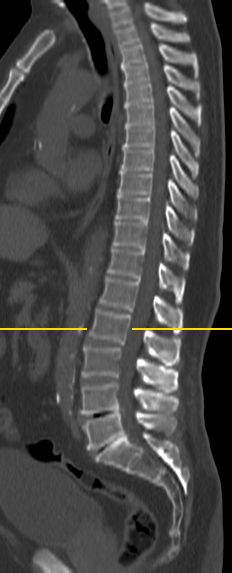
Sagittal CT along the spine; the yellow line, broken over the vertebra, marks the level of the next picture.
Level: L2.
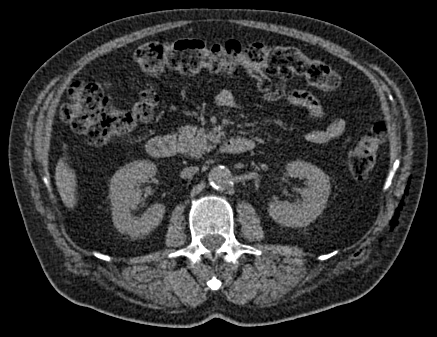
Transverse CT slice, soft-tissue window.
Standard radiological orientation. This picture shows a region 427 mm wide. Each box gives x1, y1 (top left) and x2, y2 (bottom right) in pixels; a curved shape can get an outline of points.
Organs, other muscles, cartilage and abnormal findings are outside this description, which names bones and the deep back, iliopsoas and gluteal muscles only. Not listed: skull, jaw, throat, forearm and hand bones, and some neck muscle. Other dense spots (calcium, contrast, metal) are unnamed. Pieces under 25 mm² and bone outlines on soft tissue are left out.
Labeled structures:
Part of L1: x1=207 y1=277 x2=220 y2=289
L2: outline 206,196 222,197 229,203 235,241 260,251 258,255 243,252 238,254 237,261 233,261 225,250 216,252 226,241 226,237 217,232 207,232 198,239 209,252 199,253 194,261 183,253 170,255 192,242 189,219 192,200
Left rib 12: x1=320 y1=251 x2=337 y2=258
Right rib 12: x1=93 y1=253 x2=108 y2=259
Left paraspinal muscles: x1=224 y1=254 x2=299 y2=303
Right paraspinal muscles: x1=127 y1=260 x2=206 y2=304
Left psoas muscle: x1=236 y1=202 x2=262 y2=239
Right psoas muscle: x1=167 y1=207 x2=183 y2=244